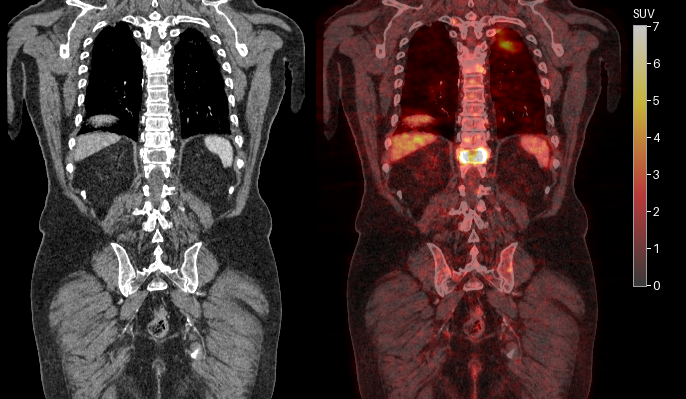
[18F]FDG PET/CT, coronal view; left: CT; right: fused PET/CT.
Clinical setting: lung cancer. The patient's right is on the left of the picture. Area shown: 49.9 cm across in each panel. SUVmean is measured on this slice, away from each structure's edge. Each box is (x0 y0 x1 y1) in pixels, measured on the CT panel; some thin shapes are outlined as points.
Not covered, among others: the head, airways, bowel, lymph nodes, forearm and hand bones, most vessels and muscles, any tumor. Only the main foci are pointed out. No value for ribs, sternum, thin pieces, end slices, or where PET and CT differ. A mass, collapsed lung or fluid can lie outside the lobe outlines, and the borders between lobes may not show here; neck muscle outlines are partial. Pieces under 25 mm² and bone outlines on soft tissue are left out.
The plane lies in the back part of the trunk.
| Structure | Location | Uptake |
|---|---|---|
| liver | (74 132 119 159) and (92 115 111 121) | SUVmean about 3.6 |
| left lower lobe | (173 42 229 137) | SUVmean about 1.0, well below the liver |
| right lower lobe | (84 43 140 140) and (104 126 111 130) and (80 124 85 130) | SUVmean about 0.8, well below the liver |
| left upper lobe | (189 27 213 50) | - |
| right upper lobe | (91 21 134 65) | SUVmean about 0.8, well below the liver |
| spleen | (204 136 231 166) | SUVmean about 2.8, below the liver |
| left deep back muscles | (165 208 198 264) and (157 0 177 16) | SUVmean about 0.9 |
| right deep back muscles | (120 225 149 264) and (129 0 151 17) | SUVmean about 0.8 |
| left gluteus maximus | (199 270 263 398) | SUVmean about 0.8 |
| right gluteus maximus | (52 275 121 398) | SUVmean about 0.7 |
| left gluteus medius | (197 246 218 280) | SUVmean about 0.8 |
| right gluteus medius | (94 245 118 280) | SUVmean about 0.9 |
| left ilium | (180 243 199 292) | SUVmean about 1.8 |
| left ischium | (191 350 196 357) | - |
| right ilium | (112 243 133 295) | SUVmean about 1.7 |
| sacrum | outline 157,257 163,265 170,267 171,270 176,269 176,274 180,278 184,278 185,290 182,290 170,277 157,268 141,280 134,292 129,294 129,281 135,279 136,270 142,272 143,267 147,269 151,263 155,262 and (147 278 166 290) | SUVmean about 1.4 |
| left scapula | outline 202,0 211,2 228,0 219,4 218,10 229,19 229,22 234,27 237,41 245,44 245,55 241,55 236,48 235,32 224,15 218,13 212,4 206,4 | - |
| right scapula | outline 68,0 78,0 83,3 87,3 91,5 94,5 95,6 98,5 99,7 98,8 96,7 94,7 93,8 90,8 83,14 80,15 79,17 78,17 76,19 73,25 73,27 70,30 68,34 68,55 67,57 65,58 62,58 60,55 60,44 64,44 67,41 68,39 68,31 69,30 69,28 74,22 74,20 73,19 75,17 75,16 77,16 78,14 80,13 80,8 79,7 77,7 76,5 73,5 72,4 68,4 68,3 66,2 66,1 | SUVmean about 1.1 |
| vertebrae (parts of 17 levels) | (152 0 156 7) and (150 11 159 18) and (136 15 174 29) and (144 29 150 38) and (158 29 166 37) and (146 45 165 59) and (146 60 164 73) and (147 74 167 87) and (146 88 168 101) and (146 103 168 115) and (145 117 168 130) and (144 132 170 146) and (143 148 170 163) and (144 164 153 176) and (162 165 168 176) and (143 184 148 195) and (161 184 175 196) and (164 199 168 210) and outline 145,201 149,203 148,212 152,214 154,209 157,210 166,221 166,227 163,228 159,221 155,219 154,228 148,230 148,214 145,212 143,214 132,213 135,208 142,209 and (143 222 146 230) and (168 222 171 227) and (152 230 162 241) and (154 246 161 255) | SUVmean about 2.2 outside the foci |
| right ribs | (122 15 135 23) and (93 21 105 30) and (133 30 140 36) and (83 38 91 46) and (141 41 145 51) and (80 51 88 58) and (142 52 144 62) and (79 64 86 73) and (79 79 85 87) and (79 94 83 105) and (76 114 81 125) and (141 133 143 139) and (69 138 74 148) and (66 163 71 172) and (82 190 85 198) | - |
| left ribs | (175 15 208 26) and (169 29 178 35) and (210 34 219 43) and (165 41 170 50) and (218 49 224 56) and (166 51 168 60) and (222 62 229 72) and (225 78 231 87) and (229 94 234 105) and (230 114 237 125) and (169 115 170 121) and (170 131 172 137) and (235 135 241 145) and (172 149 173 153) and (237 159 242 167) and (229 186 232 192) | - |
There is a focus of increased uptake in the spine (peak over SUV 7, where the scale ends), at (155 148 170 162). A focus of increased uptake lies in the spine, at (143 151 152 163); peak over SUV 7, where the scale ends. Focal uptake in the left lung field, at (185 43 192 47): peak SUV 5.7 in this picture.